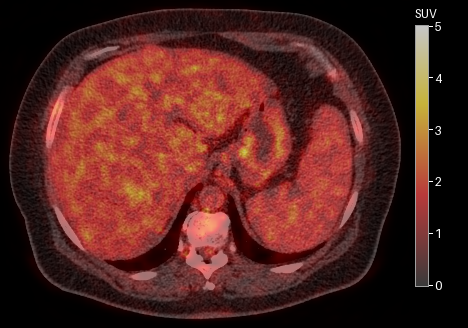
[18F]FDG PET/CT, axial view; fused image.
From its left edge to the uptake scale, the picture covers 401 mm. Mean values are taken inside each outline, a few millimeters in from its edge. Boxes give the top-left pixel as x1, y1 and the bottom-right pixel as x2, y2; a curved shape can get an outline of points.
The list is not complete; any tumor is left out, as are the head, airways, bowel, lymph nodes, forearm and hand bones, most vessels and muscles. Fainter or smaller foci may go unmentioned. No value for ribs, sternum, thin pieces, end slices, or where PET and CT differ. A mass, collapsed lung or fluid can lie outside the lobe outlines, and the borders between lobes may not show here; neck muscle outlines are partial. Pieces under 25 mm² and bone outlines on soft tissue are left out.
Level of the lung bases and upper abdomen.
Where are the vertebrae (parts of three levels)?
At x1=187 y1=212 x2=223 y2=243 and x1=187 y1=250 x2=201 y2=260 and x1=213 y1=253 x2=224 y2=260 and x1=187 y1=258 x2=226 y2=277 and x1=205 y1=282 x2=214 y2=289.
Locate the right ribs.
Outline 61,96 63,104 53,130 52,143 50,147 47,147 48,124 56,102 and x1=56 y1=208 x2=84 y2=251 and x1=179 y1=243 x2=183 y2=250 and x1=133 y1=272 x2=157 y2=278.
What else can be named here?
Inferior vena cava: x1=175 y1=162 x2=192 y2=177
Right lower lobe: outline 199,184 201,186 192,195 178,230 177,248 169,257 146,269 122,269 110,263 137,258 160,244 175,223 188,193; SUVmean 0.5, well below the liver
Aorta: x1=199 y1=185 x2=223 y2=209; SUVmean 1.4, below the liver
Spleen: x1=245 y1=105 x2=352 y2=251; SUVmean 1.7, similar to the liver
Left lower lobe: outline 228,198 234,202 244,231 264,249 284,255 309,252 277,263 262,263 248,257 236,244
Stomach: x1=219 y1=98 x2=291 y2=184; SUVmean 1.7, similar to the liver
Left deep back muscles: x1=215 y1=265 x2=274 y2=294; SUVmean 0.6
Liver: x1=53 y1=45 x2=275 y2=258; SUVmean 1.9
Left ribs: x1=328 y1=67 x2=335 y2=75 and x1=352 y1=112 x2=361 y2=141 and x1=339 y1=195 x2=357 y2=228 and x1=270 y1=264 x2=301 y2=272
Right deep back muscles: x1=142 y1=267 x2=201 y2=297; SUVmean 0.7